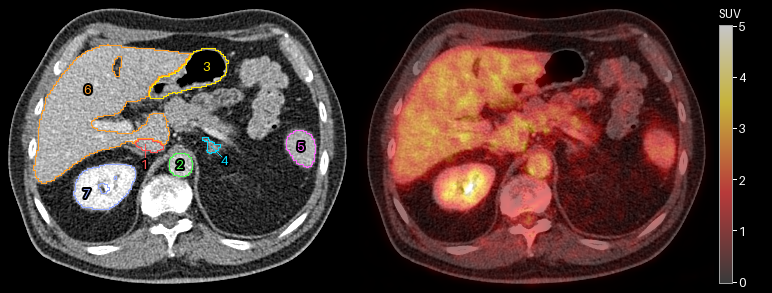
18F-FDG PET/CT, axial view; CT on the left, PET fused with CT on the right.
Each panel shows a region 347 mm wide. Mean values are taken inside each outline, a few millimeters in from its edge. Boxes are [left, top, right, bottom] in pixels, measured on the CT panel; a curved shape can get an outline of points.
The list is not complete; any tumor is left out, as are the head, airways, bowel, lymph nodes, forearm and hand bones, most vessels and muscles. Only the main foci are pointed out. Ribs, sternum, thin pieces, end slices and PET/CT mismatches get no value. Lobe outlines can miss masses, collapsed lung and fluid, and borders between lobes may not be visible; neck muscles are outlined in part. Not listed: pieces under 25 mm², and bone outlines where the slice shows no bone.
Abdominal level.
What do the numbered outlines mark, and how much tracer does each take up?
1: inferior vena cava, SUVmean 2.4
2: aorta, SUVmean 2.5
3: stomach, SUVmean 0.6
4: left adrenal gland
5: spleen, SUVmean 1.9
6: liver, SUVmean 2.5
7: right kidney, SUVmean 2.6
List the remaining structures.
Right adrenal gland: [126, 145, 145, 155]
Pancreas: [164, 96, 232, 133]; SUVmean 1.9
Portal and splenic vein: [92, 121, 132, 132] and [201, 127, 226, 140]
Left deep back muscles: [176, 231, 237, 263]; SUVmean 0.7
Right deep back muscles: [112, 236, 165, 264]; SUVmean 0.9
Vertebrae (parts of two levels): [142, 190, 189, 215] and [179, 219, 191, 223] and outline 179,224 191,225 191,227 177,233 172,242 170,253 169,241 166,236 163,233 153,233 152,228 161,225 171,230
Right ribs: [35, 99, 41, 113] and [29, 137, 35, 155] and [35, 197, 48, 221] and [87, 247, 115, 253]
Left ribs: [307, 71, 311, 80] and [319, 102, 325, 120] and [321, 150, 328, 172] and [281, 213, 306, 235] and [224, 241, 251, 249]
On PET there is increased uptake at [105, 181, 117, 195], in or next to the right kidney (peak above SUV 5, the top of the scale).